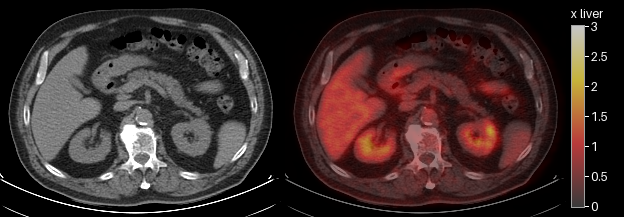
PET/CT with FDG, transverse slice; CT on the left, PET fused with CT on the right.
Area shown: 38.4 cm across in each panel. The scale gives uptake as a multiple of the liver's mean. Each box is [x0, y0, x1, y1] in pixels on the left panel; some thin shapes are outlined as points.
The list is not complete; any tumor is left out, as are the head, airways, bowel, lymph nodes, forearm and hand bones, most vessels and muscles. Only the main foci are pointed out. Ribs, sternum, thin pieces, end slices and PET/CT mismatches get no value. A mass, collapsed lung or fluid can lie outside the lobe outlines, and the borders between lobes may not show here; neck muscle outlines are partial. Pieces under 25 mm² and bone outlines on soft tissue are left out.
Abdominal level.
Structures:
Gallbladder: [69, 76, 81, 87]
Left kidney: [171, 119, 211, 155]; mean uptake 1.1 times the liver's
Right kidney: [69, 129, 110, 163]; mean uptake 1.3 times the liver's
Liver: [31, 47, 100, 160]; mean uptake on this slice 1.0 times the whole liver's mean
Pancreas: outline 139,68 159,72 176,79 183,96 199,108 202,114 197,115 186,107 178,106 171,99 166,88 156,81 144,78 127,82 128,73; mean uptake 0.4 times the liver's
Spleen: [214, 121, 245, 167]; mean uptake 0.5 times the liver's
Stomach: [98, 53, 153, 75]; mean uptake 0.6 times the liver's
Aorta: [136, 108, 152, 123]; mean uptake 0.8 times the liver's
Inferior vena cava: [114, 100, 130, 110]
Portal and splenic vein: outline 144,79 148,79 164,89 166,97 163,97 154,87 146,84 140,85 131,92 121,93 119,91 119,88 128,82 143,81
Left deep back muscles: [149, 169, 197, 192]; mean uptake 0.3 times the liver's
Right deep back muscles: [89, 173, 139, 195]; mean uptake 0.3 times the liver's
Right psoas: [118, 148, 123, 157]
Vertebrae (parts of two levels): [121, 129, 165, 173] and [141, 181, 148, 188]; mean uptake 0.6 times the liver's
Right ribs: [24, 106, 28, 123] and [45, 164, 63, 177] and [100, 173, 113, 179]
Left ribs: [251, 98, 256, 110] and [233, 144, 246, 160] and [180, 172, 197, 178]